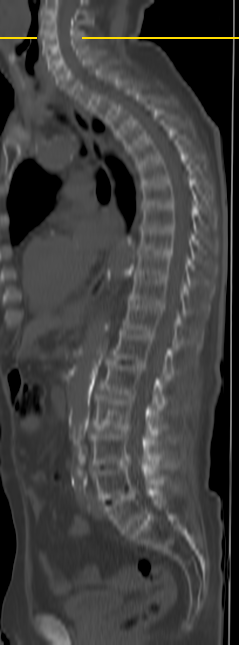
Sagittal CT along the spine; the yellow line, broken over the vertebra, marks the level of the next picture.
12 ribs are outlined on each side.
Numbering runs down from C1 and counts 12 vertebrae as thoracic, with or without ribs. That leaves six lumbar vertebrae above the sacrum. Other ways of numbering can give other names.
Level: C4.
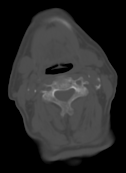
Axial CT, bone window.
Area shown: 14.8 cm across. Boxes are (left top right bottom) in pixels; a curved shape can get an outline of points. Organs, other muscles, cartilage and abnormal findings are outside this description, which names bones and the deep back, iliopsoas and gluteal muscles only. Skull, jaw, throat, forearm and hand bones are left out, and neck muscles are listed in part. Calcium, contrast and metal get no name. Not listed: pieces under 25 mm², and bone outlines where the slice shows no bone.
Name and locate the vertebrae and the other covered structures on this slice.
| Structure | Location |
|---|---|
| C4 vertebra | (42 77 87 115) |